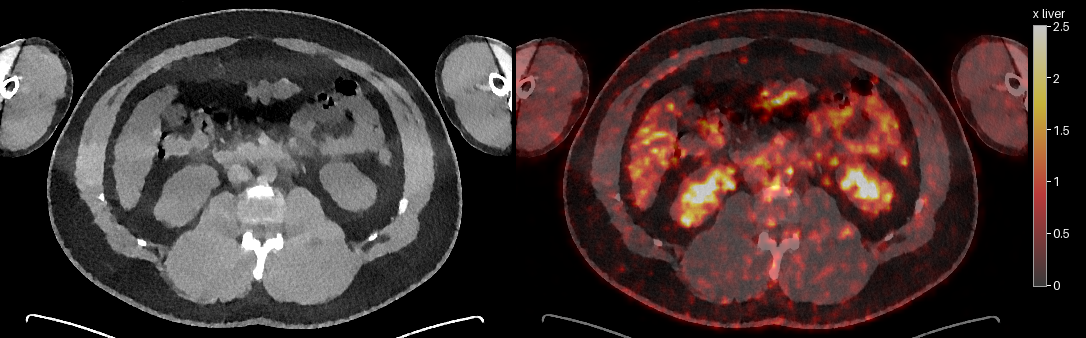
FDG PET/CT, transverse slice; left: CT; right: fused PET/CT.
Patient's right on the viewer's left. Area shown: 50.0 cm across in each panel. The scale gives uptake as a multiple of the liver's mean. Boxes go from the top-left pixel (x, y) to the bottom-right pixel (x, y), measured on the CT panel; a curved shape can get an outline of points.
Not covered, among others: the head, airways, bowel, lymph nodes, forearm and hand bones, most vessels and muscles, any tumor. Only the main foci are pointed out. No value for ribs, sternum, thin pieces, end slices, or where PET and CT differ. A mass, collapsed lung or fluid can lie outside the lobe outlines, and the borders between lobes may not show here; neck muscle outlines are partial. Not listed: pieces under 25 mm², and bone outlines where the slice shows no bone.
Abdomen.
[{"structure": "gallbladder", "location": "(163, 105) to (183, 124)", "uptake": "mean uptake 0.2 times the liver's"}, {"structure": "left kidney", "location": "(321, 163) to (375, 210)", "uptake": "mean uptake 1.9 times the liver's"}, {"structure": "right kidney", "location": "(155, 164) to (215, 225)", "uptake": "mean uptake 1.8 times the liver's"}, {"structure": "liver", "location": "(113, 88) to (172, 206)", "uptake": "mean uptake on this slice 0.9 times the whole liver's mean"}, {"structure": "pancreas", "location": "(238, 143) to (260, 159)", "uptake": "mean uptake 0.7 times the liver's"}, {"structure": "aorta", "location": "(259, 166) to (275, 182)"}, {"structure": "inferior vena cava", "location": "(227, 164) to (251, 182)", "uptake": "mean uptake 0.7 times the liver's"}, {"structure": "left deep back muscles", "location": "(268, 242) to (350, 300)", "uptake": "mean uptake 0.3 times the liver's"}, {"structure": "right deep back muscles", "location": "(167, 244) to (253, 300)", "uptake": "mean uptake 0.2 times the liver's"}, {"structure": "left psoas", "location": "(288, 189) to (320, 229)", "uptake": "mean uptake 0.2 times the liver's"}, {"structure": "right psoas", "location": "(200, 193) to (236, 234)", "uptake": "mean uptake 0.2 times the liver's"}, {"structure": "vertebrae (parts of two levels)", "location": "(239, 186) to (281, 222) and (238, 230) to (252, 248) and (275, 232) to (284, 248) and outline (250, 238) (257, 240) (261, 249) (269, 240) (277, 241) (278, 246) (269, 249) (264, 255) (263, 272) (258, 279) (253, 276) (253, 270) (258, 265) (259, 254) (254, 249) (245, 248)"}, {"structure": "right rib", "location": "(138, 239) to (145, 245)"}, {"structure": "left ribs", "location": "(400, 198) to (407, 212) and (369, 233) to (376, 240)"}]
On PET there is increased uptake at (326, 170) to (361, 197), in or next to the left kidney (peak above 2.5 times the liver's mean, the top of the scale). On PET there is increased uptake at (166, 217) to (174, 224), (168, 173) to (203, 203) and (208, 178) to (218, 188), in or next to the right kidney (highest among them: peak above 2.5 times the liver's mean, the top of the scale).